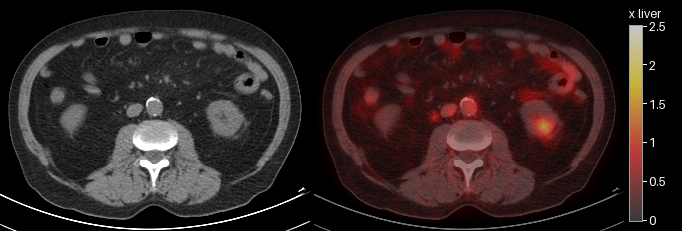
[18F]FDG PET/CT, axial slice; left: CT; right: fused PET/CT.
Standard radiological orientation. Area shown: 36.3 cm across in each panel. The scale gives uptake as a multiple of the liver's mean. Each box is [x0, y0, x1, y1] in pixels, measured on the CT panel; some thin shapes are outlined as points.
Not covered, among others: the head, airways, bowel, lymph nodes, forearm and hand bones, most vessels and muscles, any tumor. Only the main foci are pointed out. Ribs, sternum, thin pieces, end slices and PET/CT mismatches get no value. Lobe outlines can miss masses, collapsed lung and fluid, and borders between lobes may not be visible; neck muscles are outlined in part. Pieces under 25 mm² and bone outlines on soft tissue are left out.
The slice passes through the abdomen.
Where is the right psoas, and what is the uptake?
At [114, 127, 131, 158]; mean uptake 0.3 times the liver's.
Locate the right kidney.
At [60, 104, 85, 130].
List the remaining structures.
Left deep back muscles: [159, 166, 216, 201]; mean uptake 0.3 times the liver's
Aorta: [146, 97, 163, 115]; mean uptake 0.8 times the liver's
Inferior vena cava: [127, 103, 142, 116]
Vertebra: [133, 121, 176, 150] and outline 143,160 151,164 156,164 163,160 167,161 167,165 161,167 158,171 153,185 149,170 141,165 141,161
Right deep back muscles: [90, 168, 149, 202]; mean uptake 0.3 times the liver's
Left psoas: [179, 129, 194, 157]; mean uptake 0.3 times the liver's
Left kidney: [206, 99, 243, 135]